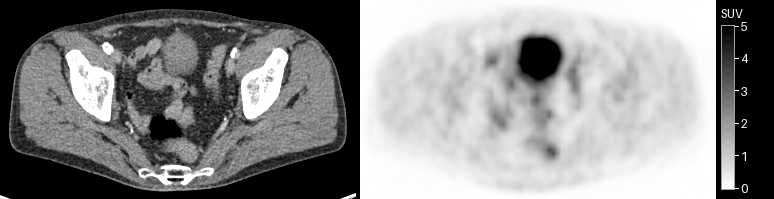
PET/CT with FDG, axial view; CT on the left, PET in inverted gray scale on the right.
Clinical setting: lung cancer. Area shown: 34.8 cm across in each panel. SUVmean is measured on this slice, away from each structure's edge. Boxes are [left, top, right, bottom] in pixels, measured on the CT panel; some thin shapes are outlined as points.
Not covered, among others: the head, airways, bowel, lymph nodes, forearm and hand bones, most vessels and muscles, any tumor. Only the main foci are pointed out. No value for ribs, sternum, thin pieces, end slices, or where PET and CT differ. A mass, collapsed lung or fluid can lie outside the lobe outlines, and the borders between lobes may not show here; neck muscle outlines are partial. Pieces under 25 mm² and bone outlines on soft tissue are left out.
Pelvic level.
| Structure | Location | Uptake |
|---|---|---|
| urinary bladder | [163, 32, 197, 71] | peak above SUV 5, the top of the scale |
| left external iliac artery | [230, 49, 238, 57] | - |
| right external iliac or femoral artery | [102, 43, 111, 52] | - |
| left external iliac vein | [225, 58, 234, 72] | - |
| right external iliac or femoral vein | [112, 49, 121, 62] | - |
| left gluteus maximus | outline 330,115 332,132 323,142 269,155 232,174 219,174 227,161 255,136 295,124 311,123 | SUVmean 0.6 |
| right gluteus maximus | outline 24,110 44,123 94,133 120,150 134,169 134,177 127,177 97,160 36,142 25,131 | SUVmean 0.7 |
| left gluteus medius | [262, 50, 332, 128] | SUVmean 0.8 |
| right gluteus medius | [19, 56, 63, 123] | SUVmean 0.8 |
| left gluteus minimus | outline 296,49 303,52 300,86 283,108 270,112 286,85 292,53 | SUVmean 0.8 |
| right gluteus minimus | outline 48,52 57,58 61,77 83,111 65,105 48,85 45,72 | SUVmean 0.8 |
| left iliopsoas | [236, 30, 291, 74] | SUVmean 0.7 |
| right iliopsoas | [61, 33, 109, 69] | SUVmean 0.7 |
| left ilium | [242, 48, 287, 117] | SUVmean 1.2 |
| right ilium and acetabulum | [67, 49, 113, 120] | SUVmean 1.1 |
| sacrum | [139, 166, 213, 183] | SUVmean 0.6 |